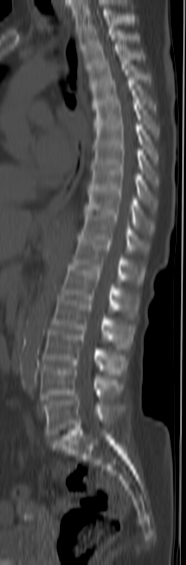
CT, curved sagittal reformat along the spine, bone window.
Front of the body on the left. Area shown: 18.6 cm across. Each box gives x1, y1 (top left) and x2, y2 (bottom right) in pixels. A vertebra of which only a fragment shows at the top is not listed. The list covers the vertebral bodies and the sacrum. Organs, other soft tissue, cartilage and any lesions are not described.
[{"structure": "C7", "location": "x1=71 y1=0 x2=87 y2=11 (only partly shown)"}, {"structure": "T1", "location": "x1=76 y1=14 x2=91 y2=29"}, {"structure": "T2", "location": "x1=79 y1=30 x2=97 y2=44"}, {"structure": "T3", "location": "x1=83 y1=45 x2=103 y2=64"}, {"structure": "T4", "location": "x1=89 y1=65 x2=109 y2=84"}, {"structure": "T5", "location": "x1=92 y1=85 x2=116 y2=104"}, {"structure": "T6", "location": "x1=96 y1=100 x2=121 y2=124"}, {"structure": "T7", "location": "x1=96 y1=125 x2=123 y2=144"}, {"structure": "T8", "location": "x1=95 y1=145 x2=123 y2=164"}, {"structure": "T9", "location": "x1=91 y1=170 x2=122 y2=189"}, {"structure": "T10", "location": "x1=88 y1=190 x2=119 y2=214"}, {"structure": "T11", "location": "x1=82 y1=215 x2=114 y2=239"}, {"structure": "T12", "location": "x1=74 y1=240 x2=105 y2=269"}, {"structure": "L1", "location": "x1=63 y1=270 x2=98 y2=299"}, {"structure": "L2", "location": "x1=51 y1=300 x2=90 y2=329"}, {"structure": "L3", "location": "x1=43 y1=330 x2=82 y2=364"}, {"structure": "L4", "location": "x1=40 y1=365 x2=76 y2=399"}, {"structure": "L5", "location": "x1=44 y1=400 x2=80 y2=434"}, {"structure": "sacrum and coccyx", "location": "x1=53 y1=425 x2=155 y2=544"}]